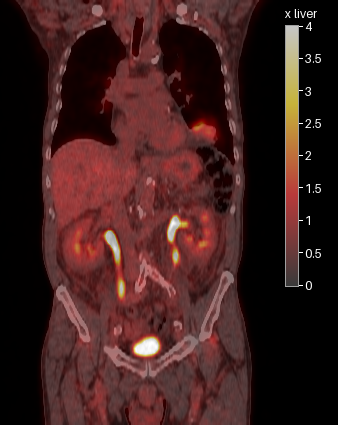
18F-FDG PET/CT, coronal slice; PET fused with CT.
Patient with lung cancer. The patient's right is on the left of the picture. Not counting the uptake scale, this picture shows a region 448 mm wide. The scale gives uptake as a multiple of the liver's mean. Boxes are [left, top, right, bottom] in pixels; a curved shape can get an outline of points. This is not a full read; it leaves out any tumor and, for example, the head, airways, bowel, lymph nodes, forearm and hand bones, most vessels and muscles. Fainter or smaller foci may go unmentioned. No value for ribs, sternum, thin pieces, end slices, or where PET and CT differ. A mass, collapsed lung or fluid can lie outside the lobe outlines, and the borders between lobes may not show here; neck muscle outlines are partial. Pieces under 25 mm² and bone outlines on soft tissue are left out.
The plane lies in the middle of the trunk.
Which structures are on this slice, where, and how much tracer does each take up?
| Structure | Location | Uptake |
|---|---|---|
| urinary bladder | [133, 337, 155, 358] | peak over 4 x liver, where the scale ends |
| left kidney | [178, 206, 217, 258] | mean uptake 1.2 times the liver's |
| right kidney | [64, 219, 103, 268] | mean uptake 1.1 times the liver's |
| liver | [51, 141, 135, 227] | mean uptake on this slice 1.0 times the whole liver's mean |
| left lower lobe | [209, 112, 234, 161] | mean uptake 0.3 times the liver's |
| right lower lobe | [51, 122, 114, 155] | mean uptake 0.3 times the liver's |
| right middle lobe | [59, 94, 111, 124] | mean uptake 0.3 times the liver's |
| left upper lobe | [159, 22, 225, 127] | mean uptake 0.2 times the liver's |
| right upper lobe | [62, 22, 124, 99] | mean uptake 0.2 times the liver's |
| pancreas | [185, 184, 210, 199] | mean uptake 0.5 times the liver's |
| stomach | [155, 150, 200, 183] | mean uptake 0.9 times the liver's |
| left thyroid lobe | [144, 12, 149, 30] | - |
| right thyroid lobe | [125, 3, 134, 30] | - |
| myocardium | [149, 116, 185, 152] | mean uptake 0.8 times the liver's |
| left atrium | [125, 97, 165, 136] | mean uptake 0.7 times the liver's |
| right atrium | [114, 119, 136, 143] | mean uptake 0.7 times the liver's |
| left ventricle | [152, 122, 174, 143] | mean uptake 0.7 times the liver's |
| aorta | [139, 175, 154, 211] and [141, 44, 159, 61] | mean uptake 0.8 times the liver's |
| left iliac artery | outline 147,266 153,266 163,280 171,284 174,291 173,299 169,299 168,291 162,283 152,280 148,274 | mean uptake 0.9 times the liver's |
| left external iliac artery | [174, 322, 181, 327] | - |
| right iliac artery | [135, 269, 146, 293] | - |
| right external iliac artery | [114, 325, 121, 333] | - |
| left external iliac or femoral vein | [174, 328, 182, 340] | - |
| right external iliac or femoral vein | [110, 334, 117, 343] | - |
| right common iliac vein | [128, 275, 135, 280] | - |
| inferior vena cava | [111, 194, 138, 268] and [116, 141, 135, 161] | mean uptake 0.8 times the liver's |
| pulmonary artery | [122, 72, 162, 93] | mean uptake 0.7 times the liver's |
| left gluteus medius | [228, 294, 240, 340] | mean uptake 0.3 times the liver's |
| right gluteus medius | [48, 319, 59, 349] | - |
| left gluteus minimus | [217, 297, 229, 346] | mean uptake 0.4 times the liver's |
| right gluteus minimus | [59, 303, 72, 340] | mean uptake 0.4 times the liver's |
| left iliopsoas | [174, 278, 217, 333] and [200, 353, 218, 380] | mean uptake 0.4 times the liver's |
| right iliopsoas | [73, 287, 113, 352] and [78, 359, 94, 383] | mean uptake 0.4 times the liver's |
| left acetabulum and pubic bone | outline 188,334 191,337 195,337 193,349 183,355 182,358 173,358 154,377 150,377 149,362 159,359 160,356 165,356 172,347 176,347 | mean uptake 0.5 times the liver's |
| left ilium | outline 223,272 229,272 232,275 231,283 228,284 221,297 218,315 214,319 211,333 209,336 199,336 205,316 215,299 | mean uptake 0.5 times the liver's |
| right ilium | outline 61,284 65,287 69,299 72,300 77,315 80,316 81,321 87,328 88,340 82,340 78,333 78,328 67,315 64,303 56,296 57,287 60,287 | mean uptake 0.6 times the liver's |
| right pubic bone | [104, 347, 146, 377] | mean uptake 0.6 times the liver's |
| left clavicle | [177, 6, 186, 15] | - |
| right clavicle | [92, 6, 101, 15] | - |
| right ribs | [95, 19, 105, 27] and [78, 31, 83, 36] and [65, 47, 69, 55] and [60, 66, 64, 74] and [56, 84, 61, 93] and [56, 100, 61, 111] and [51, 119, 56, 133] and [46, 147, 50, 158] and [46, 175, 50, 186] and [49, 209, 52, 215] | - |
| left ribs | [177, 16, 184, 24] and [199, 28, 206, 33] and [216, 44, 221, 52] and [221, 66, 225, 74] and [224, 84, 228, 93] and [225, 100, 230, 108] and [229, 122, 235, 133] and [234, 147, 238, 158] and [236, 175, 239, 183] and [231, 206, 234, 211] | - |
Increased uptake in or close to the left kidney lies at [167, 216, 187, 243] and [199, 241, 204, 246]; brightest of these: peak over 4 x liver, where the scale ends. Increased uptake in or close to the right kidney lies at [75, 244, 78, 249]; peak uptake 2.2 times the liver's mean.
There is a focus of increased uptake in the chest, left of the midline, next to the left upper lobe (peak uptake 2.2 times the liver's mean), at [193, 122, 213, 136].
There is increased uptake outside the named organs at [118, 278, 124, 296] (peak over 4 x liver, where the scale ends). Uptake is also increased at [104, 231, 120, 265] and [172, 250, 178, 261] (highest among them: peak over 4 x liver, where the scale ends).